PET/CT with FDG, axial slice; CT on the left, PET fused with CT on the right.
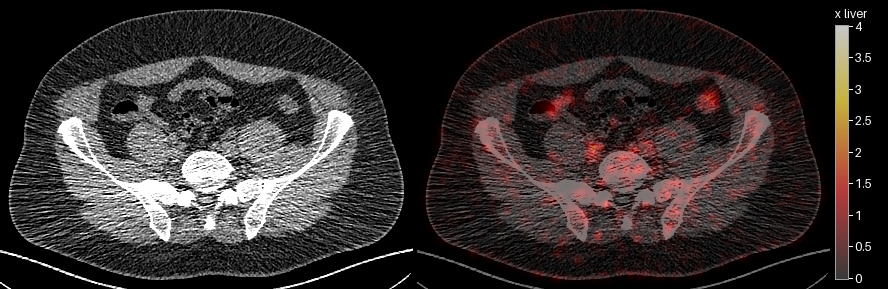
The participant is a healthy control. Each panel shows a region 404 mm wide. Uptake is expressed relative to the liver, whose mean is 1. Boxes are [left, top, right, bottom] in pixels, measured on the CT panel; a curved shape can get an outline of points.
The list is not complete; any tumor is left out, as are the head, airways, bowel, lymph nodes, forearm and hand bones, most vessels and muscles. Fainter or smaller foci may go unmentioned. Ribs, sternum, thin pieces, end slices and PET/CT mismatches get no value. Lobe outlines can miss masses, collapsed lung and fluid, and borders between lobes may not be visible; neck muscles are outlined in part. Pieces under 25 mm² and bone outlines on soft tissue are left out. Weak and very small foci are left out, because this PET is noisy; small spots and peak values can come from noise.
Pelvis.
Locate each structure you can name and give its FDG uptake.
| Structure | Location | Uptake |
|---|---|---|
| left iliac artery | [225, 127, 237, 137] | - |
| right iliac artery | [168, 133, 178, 143] | - |
| left iliac vein | [221, 141, 237, 157] | - |
| right iliac vein | [168, 146, 183, 160] | - |
| left paraspinal muscles | [216, 210, 241, 242] | about 0.1 x liver |
| right paraspinal muscles | [173, 209, 203, 242] | about 0.2 x liver |
| left gluteus maximus | [268, 206, 328, 232] | about 0.2 x liver |
| right gluteus maximus | [81, 209, 149, 243] | about 0.1 x liver |
| left gluteus medius | outline 347,135 354,136 354,152 348,175 340,188 303,208 273,214 272,207 279,196 299,178 328,160 | about 0.2 x liver |
| right gluteus medius | [56, 149, 146, 220] | about 0.2 x liver |
| left iliopsoas muscle | [236, 116, 326, 175] | about 0.2 x liver |
| right iliopsoas muscle | [87, 124, 169, 180] | about 0.2 x liver |
| left iliac bone | outline 333,109 351,118 351,126 343,140 274,196 264,213 264,222 255,236 248,239 244,218 261,194 264,180 289,175 312,159 321,146 327,116 | about 0.6 x liver |
| right iliac bone | outline 71,116 80,118 90,151 111,172 130,183 146,180 147,191 171,220 169,239 159,237 150,226 147,210 134,194 85,162 65,143 58,129 62,121 | about 0.4 x liver |
| sacrum | [147, 180, 195, 205] and [216, 180, 261, 208] and [198, 181, 224, 191] and [204, 215, 214, 229] | about 0.5 x liver |
| vertebra | [182, 152, 232, 182] | about 0.8 x liver |